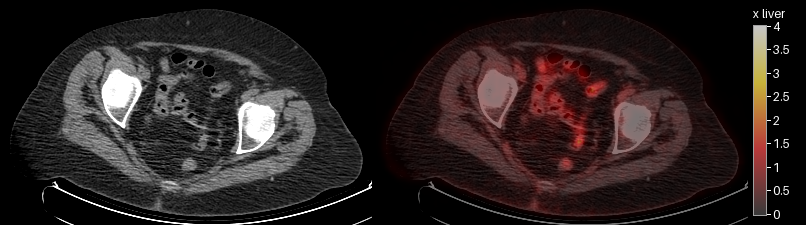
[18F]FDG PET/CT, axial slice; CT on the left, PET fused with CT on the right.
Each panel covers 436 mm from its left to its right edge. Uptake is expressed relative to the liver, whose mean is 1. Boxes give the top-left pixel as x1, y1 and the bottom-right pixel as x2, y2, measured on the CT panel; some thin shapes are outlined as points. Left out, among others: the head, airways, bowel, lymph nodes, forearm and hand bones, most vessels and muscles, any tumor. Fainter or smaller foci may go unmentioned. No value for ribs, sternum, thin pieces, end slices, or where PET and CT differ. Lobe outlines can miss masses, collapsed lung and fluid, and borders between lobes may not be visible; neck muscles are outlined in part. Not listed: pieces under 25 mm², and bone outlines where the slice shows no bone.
Pelvis.
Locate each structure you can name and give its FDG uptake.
| Structure | Location | Uptake |
|---|---|---|
| left external iliac or femoral artery | x1=251 y1=88 x2=258 y2=94 | - |
| right external iliac or femoral artery | x1=139 y1=65 x2=143 y2=71 | - |
| left external iliac or femoral vein | x1=241 y1=91 x2=251 y2=100 | - |
| right external iliac or femoral vein | x1=141 y1=69 x2=149 y2=80 | - |
| left gluteus maximus | outline 297,152 300,152 300,156 296,163 283,171 210,191 191,192 188,189 191,184 224,169 | mean uptake 0.3 times the liver's |
| right gluteus maximus | outline 68,106 143,170 147,180 139,181 124,174 71,140 64,131 | mean uptake 0.3 times the liver's |
| left gluteus medius | x1=278 y1=113 x2=312 y2=153 | mean uptake 0.3 times the liver's |
| right gluteus medius | x1=65 y1=60 x2=88 y2=113 | mean uptake 0.4 times the liver's |
| left gluteus minimus | outline 289,108 295,113 291,127 275,144 269,145 | - |
| right gluteus minimus | x1=88 y1=62 x2=103 y2=111 | - |
| left iliopsoas | x1=253 y1=91 x2=287 y2=104 | mean uptake 0.3 times the liver's |
| right iliopsoas | x1=110 y1=50 x2=139 y2=76 | mean uptake 0.5 times the liver's |
| left ilium and acetabulum | x1=236 y1=102 x2=274 y2=153 | mean uptake 0.3 times the liver's |
| right acetabulum | x1=102 y1=69 x2=141 y2=127 | mean uptake 0.4 times the liver's |
| coccyx or lowest sacrum | x1=164 y1=181 x2=177 y2=189 | - |
| left femur | x1=247 y1=111 x2=274 y2=135 | - |
| right femur | x1=106 y1=81 x2=131 y2=101 | - |